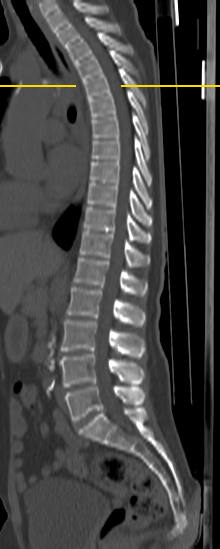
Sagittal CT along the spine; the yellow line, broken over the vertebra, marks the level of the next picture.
The slice is at T5.
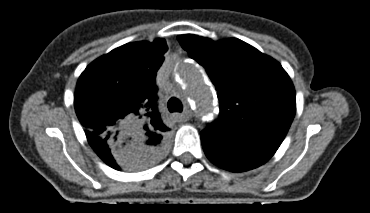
CT, axial slice, soft-tissue window.
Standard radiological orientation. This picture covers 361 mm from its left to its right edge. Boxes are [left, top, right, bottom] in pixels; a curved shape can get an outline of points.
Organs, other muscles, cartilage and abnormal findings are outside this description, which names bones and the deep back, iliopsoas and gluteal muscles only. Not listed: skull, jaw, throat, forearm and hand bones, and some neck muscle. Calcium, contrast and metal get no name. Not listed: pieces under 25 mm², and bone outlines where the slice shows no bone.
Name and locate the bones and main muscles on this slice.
The T5 vertebra is at [174, 126, 201, 157] and [171, 163, 202, 179]. Left 2nd rib at [234, 33, 264, 52]. Left 3rd rib: [282, 61, 293, 77]. The left 4th rib is at [296, 93, 302, 116]. Left 5th rib at [274, 138, 288, 160]. Left 6th rib at [200, 156, 218, 172]. Right 2nd rib: [106, 37, 131, 52]. Right 3rd rib: [75, 63, 85, 76]. Right 4th rib: [65, 90, 71, 106]. Right 5th rib at [74, 123, 85, 143]. The right 6th rib is at outline 169,159 153,176 138,180 114,179 100,165 104,164 123,173 139,173. The sternum is at [159, 21, 206, 35]. The left scapula is at outline 315,124 320,128 309,137 307,148 302,157 278,178 274,188 267,189 302,153 306,142 307,128 309,125. Right scapula at outline 48,128 57,128 61,132 65,150 69,157 83,172 98,183 98,187 95,187 89,179 74,167 64,153 62,142 57,137 50,136 46,132. The left deep back muscles are at [189, 172, 219, 189]. The right deep back muscles are at [152, 170, 181, 188].